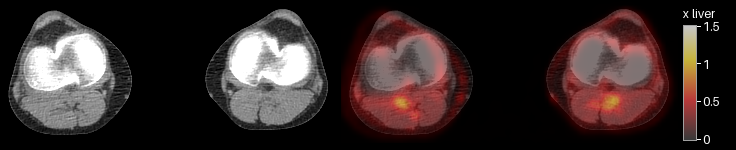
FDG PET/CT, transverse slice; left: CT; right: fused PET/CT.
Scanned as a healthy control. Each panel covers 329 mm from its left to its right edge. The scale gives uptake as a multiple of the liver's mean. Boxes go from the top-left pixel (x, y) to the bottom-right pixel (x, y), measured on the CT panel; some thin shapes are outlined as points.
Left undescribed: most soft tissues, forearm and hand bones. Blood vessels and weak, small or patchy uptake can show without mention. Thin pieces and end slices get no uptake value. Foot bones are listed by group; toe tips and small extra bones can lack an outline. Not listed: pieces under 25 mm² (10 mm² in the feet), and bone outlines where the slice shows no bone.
At or near the knees.
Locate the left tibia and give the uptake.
At (230, 31) to (310, 85); mean uptake 0.1 times the liver's.
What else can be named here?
Right tibia: (24, 33) to (105, 90); mean uptake 0.1 times the liver's